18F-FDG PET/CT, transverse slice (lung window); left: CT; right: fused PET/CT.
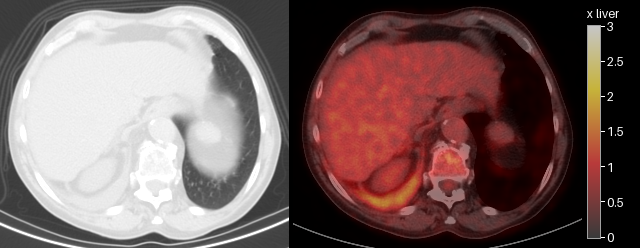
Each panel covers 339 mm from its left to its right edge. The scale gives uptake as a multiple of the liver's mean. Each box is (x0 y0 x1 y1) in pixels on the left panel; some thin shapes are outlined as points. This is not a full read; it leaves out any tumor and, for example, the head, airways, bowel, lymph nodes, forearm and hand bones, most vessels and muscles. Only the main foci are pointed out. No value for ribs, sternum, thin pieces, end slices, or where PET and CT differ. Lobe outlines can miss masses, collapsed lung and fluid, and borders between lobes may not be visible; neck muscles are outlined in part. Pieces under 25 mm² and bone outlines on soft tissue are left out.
Lower chest and upper abdomen.
Anatomy and uptake:
Right kidney: (80 158 114 189)
Liver: (26 40 198 180); here 1.0 times the whole liver's mean
Lower lobe of the left lung: (172 57 260 208); about 0.2 x liver
Upper lobe of the left lung: (205 35 238 59) and (239 61 245 70) and (253 92 256 101)
Aorta: (148 117 175 141); about 0.7 x liver
IVC: (113 106 131 124); about 0.8 x liver
Left paraspinal muscles: (161 204 205 229); about 0.3 x liver
Right paraspinal muscles: (101 205 150 227); about 0.4 x liver
Vertebrae (parts of three levels): (135 145 175 194) and (160 189 170 194) and (138 194 170 207) and (153 218 161 223); about 1.1 x liver
Right ribs: (23 82 28 97) and (20 125 25 141) and (35 173 60 202) and (107 206 123 213)
Left ribs: (233 46 238 52) and (253 77 258 92) and (260 116 264 132) and (246 163 259 191) and (189 207 204 214)